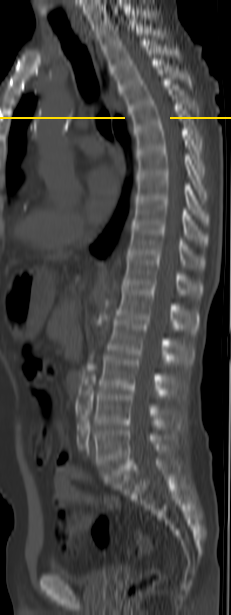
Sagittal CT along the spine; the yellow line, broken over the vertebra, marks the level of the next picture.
The line crosses the T6 vertebral body.
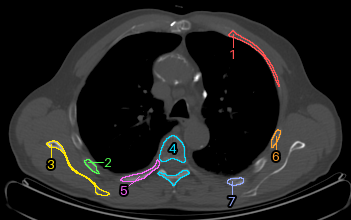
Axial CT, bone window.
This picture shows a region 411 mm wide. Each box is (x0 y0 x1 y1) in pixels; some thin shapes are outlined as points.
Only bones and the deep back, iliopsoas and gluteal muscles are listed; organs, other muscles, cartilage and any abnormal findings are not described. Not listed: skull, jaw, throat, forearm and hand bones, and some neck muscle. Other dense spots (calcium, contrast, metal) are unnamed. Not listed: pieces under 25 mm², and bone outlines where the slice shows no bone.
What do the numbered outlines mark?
1: left 3rd rib
2: right 6th rib
3: right scapula
4: T6 vertebra
5: right 7th rib
6: left 4th rib
7: left 6th rib
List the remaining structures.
Left 5th rib: (254 158 265 172)
Right 3rd rib: (112 32 128 44)
Right 4th rib: (70 105 75 124)
Right 5th rib: (72 135 81 148)
Sternum: (171 20 190 32)
Left scapula: outline 295,141 300,141 304,143 304,146 294,149 289,154 285,165 280,170 264,179 258,186 255,194 245,195 245,192 254,188 264,178 278,169 284,163 290,146
Left deep back muscles: (178 178 205 196)
Right deep back muscles: (142 178 169 197)